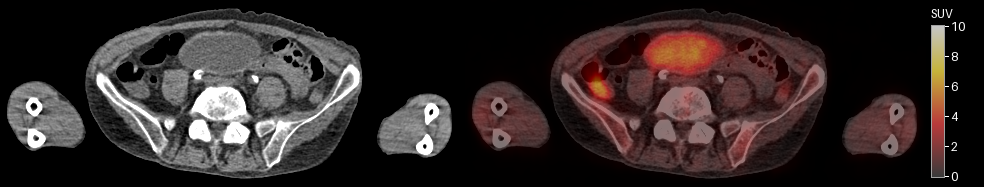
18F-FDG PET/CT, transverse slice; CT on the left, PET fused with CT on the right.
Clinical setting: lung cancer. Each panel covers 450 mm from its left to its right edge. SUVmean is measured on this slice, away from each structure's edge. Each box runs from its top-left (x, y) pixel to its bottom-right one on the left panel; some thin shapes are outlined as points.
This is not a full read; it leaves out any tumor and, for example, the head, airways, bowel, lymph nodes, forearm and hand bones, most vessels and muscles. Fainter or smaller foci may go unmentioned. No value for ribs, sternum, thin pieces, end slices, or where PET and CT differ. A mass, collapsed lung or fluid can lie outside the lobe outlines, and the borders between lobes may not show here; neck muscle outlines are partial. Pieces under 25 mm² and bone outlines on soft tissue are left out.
Pelvic level.
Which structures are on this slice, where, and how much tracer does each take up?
[{"structure": "urinary bladder", "location": "(182, 31) to (251, 70)", "uptake": "peak SUV 5.9 in this picture"}, {"structure": "left iliac artery", "location": "(248, 75) to (258, 82)"}, {"structure": "right iliac artery", "location": "(193, 69) to (201, 76)"}, {"structure": "left iliac vein", "location": "(219, 79) to (238, 85)"}, {"structure": "right iliac vein", "location": "(191, 76) to (205, 86)"}, {"structure": "left deep back muscles", "location": "(222, 146) to (260, 170)", "uptake": "SUVmean 0.7"}, {"structure": "right deep back muscles", "location": "(168, 136) to (210, 165)", "uptake": "SUVmean 0.7"}, {"structure": "left gluteus medius", "location": "outline (347, 95) (351, 95) (351, 99) (331, 124) (294, 150) (285, 151) (288, 140) (299, 129) (314, 122)", "uptake": "SUVmean 0.8"}, {"structure": "right gluteus medius", "location": "(113, 105) to (143, 135)"}, {"structure": "left psoas", "location": "(256, 77) to (284, 107)", "uptake": "SUVmean 1.0"}, {"structure": "left iliacus", "location": "outline (324, 99) (326, 101) (317, 110) (303, 118) (281, 118) (281, 115) (285, 112) (310, 108)"}, {"structure": "right psoas", "location": "(162, 69) to (187, 102)", "uptake": "SUVmean 1.0"}, {"structure": "right iliacus", "location": "(134, 102) to (147, 108)"}, {"structure": "left ilium", "location": "outline (348, 63) (357, 68) (357, 85) (314, 119) (299, 125) (284, 142) (280, 159) (268, 167) (262, 151) (275, 133) (278, 122) (297, 122) (320, 111) (335, 91)", "uptake": "SUVmean 1.5"}, {"structure": "right ilium", "location": "outline (98, 72) (106, 75) (127, 102) (157, 117) (167, 140) (160, 155) (153, 150) (147, 134) (133, 115) (99, 87) (96, 82)", "uptake": "SUVmean 1.5"}, {"structure": "sacrum", "location": "(255, 120) to (275, 136) and (165, 119) to (174, 128) and (238, 125) to (249, 133)"}, {"structure": "vertebra", "location": "(191, 88) to (244, 119) and (193, 125) to (209, 141) and (224, 126) to (241, 142)", "uptake": "SUVmean 1.2"}]
There is increased uptake outside the named organs at (126, 76) to (141, 96) (peak SUV 6.0 in this picture).